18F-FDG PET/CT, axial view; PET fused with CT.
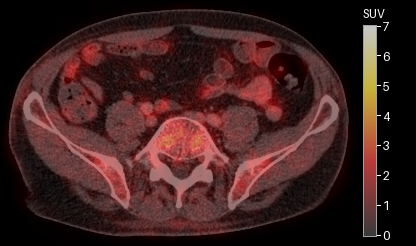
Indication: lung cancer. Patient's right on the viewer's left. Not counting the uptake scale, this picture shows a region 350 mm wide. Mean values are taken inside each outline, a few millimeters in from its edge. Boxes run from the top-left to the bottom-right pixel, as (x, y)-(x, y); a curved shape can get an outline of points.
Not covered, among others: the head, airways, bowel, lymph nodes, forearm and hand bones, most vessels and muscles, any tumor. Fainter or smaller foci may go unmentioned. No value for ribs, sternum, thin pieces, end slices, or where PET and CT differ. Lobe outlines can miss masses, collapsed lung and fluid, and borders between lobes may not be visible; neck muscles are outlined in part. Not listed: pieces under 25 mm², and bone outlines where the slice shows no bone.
Pelvis.
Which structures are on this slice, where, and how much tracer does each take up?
Anatomy and uptake:
Left common iliac artery: (207, 113)-(221, 126)
Right common iliac artery: (140, 102)-(152, 114)
Left common iliac vein: (187, 112)-(206, 123)
Right common iliac vein: (145, 116)-(155, 126)
Left deep back muscles: (187, 187)-(224, 220); SUVmean 0.8
Right deep back muscles: (133, 178)-(173, 220); SUVmean 0.8
Left gluteus maximus: (251, 189)-(284, 206)
Right gluteus maximus: (73, 190)-(112, 209)
Left gluteus medius: outline (328, 127) (333, 127) (332, 141) (306, 172) (266, 191) (254, 191) (254, 185) (262, 176); SUVmean 0.9
Right gluteus medius: outline (28, 121) (49, 133) (71, 155) (101, 175) (106, 181) (107, 191) (85, 186) (48, 166) (25, 132) (25, 122); SUVmean 0.9
Left iliopsoas: (220, 102)-(316, 157); SUVmean 0.9
Right iliopsoas: (50, 101)-(143, 154); SUVmean 0.9
Left ilium: outline (324, 95) (329, 95) (338, 107) (336, 117) (324, 129) (305, 138) (293, 151) (265, 169) (250, 185) (246, 197) (232, 209) (228, 208) (228, 193) (239, 165) (248, 159) (278, 152) (300, 138) (313, 121); SUVmean 1.5
Right ilium: outline (31, 92) (41, 96) (50, 120) (74, 144) (91, 152) (113, 156) (118, 161) (129, 190) (127, 208) (111, 195) (110, 184) (98, 169) (71, 151) (58, 135) (25, 115) (23, 102); SUVmean 1.6
Sacrum: (127, 159)-(132, 167)
Vertebra: outline (171, 118) (189, 118) (198, 122) (216, 149) (227, 158) (223, 164) (208, 161) (204, 172) (209, 181) (199, 180) (184, 189) (179, 195) (179, 206) (176, 206) (176, 187) (163, 178) (154, 180) (157, 165) (152, 161) (142, 163) (136, 158) (160, 125); SUVmean 2.3